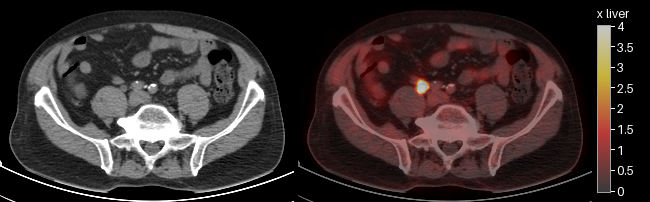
18F-FDG PET/CT, transverse slice; CT on the left, PET fused with CT on the right.
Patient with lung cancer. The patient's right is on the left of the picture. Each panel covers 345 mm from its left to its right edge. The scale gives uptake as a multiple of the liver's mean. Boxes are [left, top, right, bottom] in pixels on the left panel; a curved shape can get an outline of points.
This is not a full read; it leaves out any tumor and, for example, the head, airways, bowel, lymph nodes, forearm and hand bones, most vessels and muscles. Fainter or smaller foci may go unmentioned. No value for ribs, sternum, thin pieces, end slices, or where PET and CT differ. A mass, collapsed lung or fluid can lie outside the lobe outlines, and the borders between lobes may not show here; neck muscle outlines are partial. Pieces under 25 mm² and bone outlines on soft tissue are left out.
The slice passes through the pelvis.
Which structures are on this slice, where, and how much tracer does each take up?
| Structure | Location | Uptake |
|---|---|---|
| left common iliac artery | [148, 84, 157, 93] | - |
| right common iliac artery | [131, 81, 145, 90] | - |
| left common iliac vein | [141, 93, 150, 102] | - |
| right common iliac vein | [128, 91, 141, 106] | - |
| left deep back muscles | [156, 156, 188, 178] | mean uptake 0.3 times the liver's |
| right deep back muscles | [115, 153, 145, 176] | mean uptake 0.4 times the liver's |
| left gluteus medius | outline 258,103 262,105 263,112 256,134 239,148 206,162 204,156 207,149 233,132 | mean uptake 0.3 times the liver's |
| right gluteus medius | outline 38,111 45,113 62,130 91,145 97,152 97,162 90,162 54,143 39,125 | mean uptake 0.4 times the liver's |
| left psoas | [177, 85, 207, 118] | mean uptake 0.4 times the liver's |
| left iliacus | outline 241,93 243,93 243,100 234,119 220,130 209,134 202,133 202,128 225,117 232,110 | - |
| right psoas | [93, 87, 125, 119] | mean uptake 0.5 times the liver's |
| right iliacus | outline 69,120 78,126 94,126 102,133 98,136 84,133 74,127 | - |
| left ilium | outline 250,81 261,89 263,98 231,131 206,145 201,166 194,175 190,161 197,139 213,136 234,121 243,105 | mean uptake 0.5 times the liver's |
| right ilium | outline 43,87 48,88 60,114 74,129 94,139 107,141 112,161 109,173 102,168 99,151 91,141 61,126 42,106 35,104 35,95 | mean uptake 0.6 times the liver's |
| sacrum | [110, 125, 196, 168] | mean uptake 0.5 times the liver's |
| vertebra | [128, 105, 176, 126] | mean uptake 0.6 times the liver's |
Further areas of uptake in the abdomen or pelvis: [118, 79, 130, 93]; peak above 4 times the liver's mean, the top of the scale.